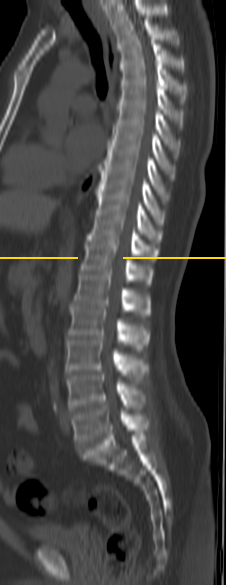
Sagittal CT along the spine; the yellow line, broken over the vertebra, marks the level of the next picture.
The line crosses the T12 vertebral body.
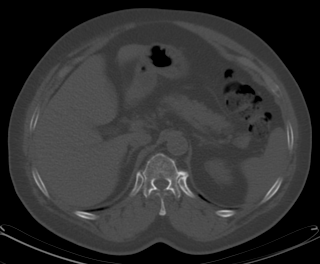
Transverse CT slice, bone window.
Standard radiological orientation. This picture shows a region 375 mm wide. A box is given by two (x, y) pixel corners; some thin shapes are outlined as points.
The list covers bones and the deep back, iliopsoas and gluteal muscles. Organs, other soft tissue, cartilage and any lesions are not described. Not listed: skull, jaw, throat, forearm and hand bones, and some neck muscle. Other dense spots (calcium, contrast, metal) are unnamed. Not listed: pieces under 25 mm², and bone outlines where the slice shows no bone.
| Structure | Location |
|---|---|
| part of T11 | (159, 204)-(164, 215) |
| T12 vertebra | (143, 154)-(180, 198) |
| left 8th rib | (273, 86)-(279, 95) |
| left 9th rib | (287, 124)-(293, 150) |
| left 10th rib | (261, 172)-(283, 203) |
| left 11th rib | (215, 210)-(234, 216) |
| left 12th rib | (178, 176)-(195, 197) |
| right 9th rib | (30, 107)-(38, 131) |
| right 10th rib | (32, 169)-(48, 197) |
| right 11th rib | (74, 211)-(97, 219) |
| right 12th rib | (129, 173)-(143, 196) |
| left deep back muscles | (168, 199)-(221, 237) |
| right deep back muscles | (100, 198)-(156, 238) |